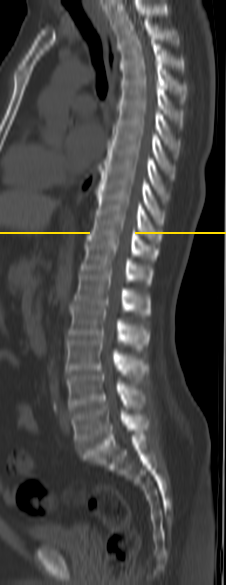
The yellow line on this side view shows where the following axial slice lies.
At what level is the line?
Level: T11.
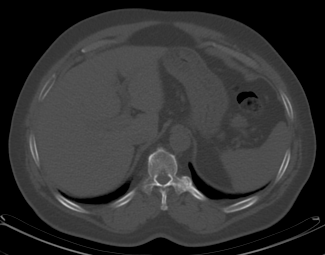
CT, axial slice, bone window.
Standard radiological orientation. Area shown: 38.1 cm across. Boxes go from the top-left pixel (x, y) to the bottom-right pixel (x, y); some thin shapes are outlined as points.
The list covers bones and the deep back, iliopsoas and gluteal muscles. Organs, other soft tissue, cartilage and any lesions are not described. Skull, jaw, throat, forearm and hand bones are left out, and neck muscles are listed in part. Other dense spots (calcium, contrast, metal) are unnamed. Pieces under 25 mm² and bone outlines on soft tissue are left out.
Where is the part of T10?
At (160, 190) to (166, 209).
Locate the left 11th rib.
At (180, 176) to (205, 200).
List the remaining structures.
Left 10th rib: outline (261, 193) (263, 193) (261, 197) (246, 207) (231, 212) (224, 212) (222, 210)
Right 10th rib: (56, 195) to (87, 213)
Left deep back muscles: (168, 192) to (215, 229)
Right 8th rib: (39, 76) to (54, 99)
T11 vertebra: (142, 150) to (184, 193)
Right 9th rib: (29, 136) to (38, 165)
Left 9th rib: (276, 150) to (289, 181)
Right 11th rib: (113, 191) to (134, 207)
Right deep back muscles: (108, 193) to (159, 229)
Left 8th rib: (281, 93) to (293, 118)